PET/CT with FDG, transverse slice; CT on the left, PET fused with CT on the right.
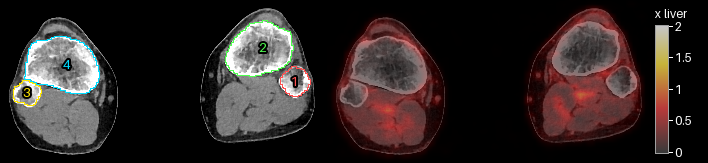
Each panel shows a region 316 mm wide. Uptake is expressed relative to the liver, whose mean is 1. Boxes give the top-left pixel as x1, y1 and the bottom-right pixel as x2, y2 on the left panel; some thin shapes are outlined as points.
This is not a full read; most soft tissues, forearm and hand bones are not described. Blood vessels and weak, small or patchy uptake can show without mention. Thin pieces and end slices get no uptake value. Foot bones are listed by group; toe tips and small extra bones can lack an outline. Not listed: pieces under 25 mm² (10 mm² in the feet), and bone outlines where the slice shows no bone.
At or near the knees.
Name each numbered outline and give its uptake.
1: left fibula, mean uptake 0.1 times the liver's
2: left tibia, mean uptake 0.1 times the liver's
3: right fibula, mean uptake 0.1 times the liver's
4: right tibia, mean uptake 0.1 times the liver's